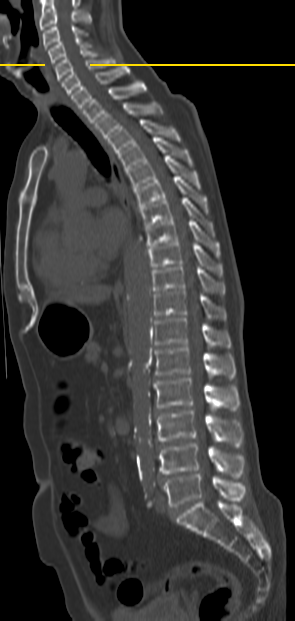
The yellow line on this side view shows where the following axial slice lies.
The line crosses the C5 vertebral body.
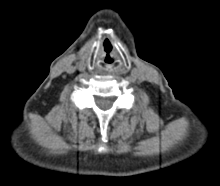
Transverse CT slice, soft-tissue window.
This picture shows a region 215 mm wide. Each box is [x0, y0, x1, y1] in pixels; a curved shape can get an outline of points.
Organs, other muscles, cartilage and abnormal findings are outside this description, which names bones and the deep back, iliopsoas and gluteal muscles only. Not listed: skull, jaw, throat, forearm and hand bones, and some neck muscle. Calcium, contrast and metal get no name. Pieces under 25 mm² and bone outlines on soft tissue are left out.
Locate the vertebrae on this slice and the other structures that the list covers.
C5 vertebra at [72, 78, 133, 107]. Part of C6 at outline 126,92 133,95 133,101 114,109 106,123 106,141 103,141 100,119 92,106 94,103 101,111 108,111 118,97. The left deep back muscles (part) are at [112, 122, 134, 144]. The right deep back muscles (part) are at [72, 125, 91, 142].